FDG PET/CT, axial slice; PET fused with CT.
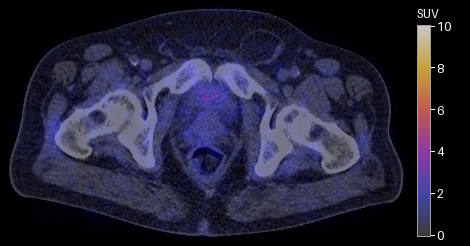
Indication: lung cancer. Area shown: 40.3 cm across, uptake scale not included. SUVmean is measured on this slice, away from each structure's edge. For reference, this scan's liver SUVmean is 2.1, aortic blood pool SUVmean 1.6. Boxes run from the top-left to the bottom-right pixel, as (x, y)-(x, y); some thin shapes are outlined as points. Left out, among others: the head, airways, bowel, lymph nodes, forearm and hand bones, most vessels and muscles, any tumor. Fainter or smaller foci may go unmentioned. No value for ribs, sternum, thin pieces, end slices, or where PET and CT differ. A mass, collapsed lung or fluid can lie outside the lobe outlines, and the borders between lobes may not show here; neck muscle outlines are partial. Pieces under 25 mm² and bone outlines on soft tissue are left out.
The slice passes through the pelvis.
Structures:
Urinary bladder: (186, 85)-(234, 112); peak SUV 3.0 in this picture
Left femoral artery: (289, 67)-(299, 77)
Right femoral artery: (129, 55)-(138, 65)
Left femoral vein: (277, 69)-(288, 80)
Right femoral vein: (140, 58)-(152, 69)
Left gluteus maximus: (228, 167)-(375, 220); SUVmean 0.6
Right gluteus maximus: (42, 157)-(182, 217); SUVmean 0.5
Left iliopsoas: (296, 77)-(332, 116); SUVmean 0.7
Right iliopsoas: (92, 60)-(125, 89); SUVmean 1.0
Left acetabulum and ischium: (256, 104)-(292, 176); SUVmean 0.8
Left pubic bone: (214, 63)-(267, 99); SUVmean 1.3
Right acetabulum, ischium and pubic bone: outline (196, 58) (207, 64) (210, 72) (207, 79) (182, 93) (171, 93) (168, 88) (159, 90) (153, 101) (156, 114) (152, 135) (153, 165) (147, 168) (139, 165) (128, 147) (120, 142) (119, 135) (148, 117) (143, 89) (173, 74) (185, 61); SUVmean 1.0
Left femur: (276, 103)-(359, 172); SUVmean 0.5
Right femur: (55, 88)-(141, 158); SUVmean 0.6